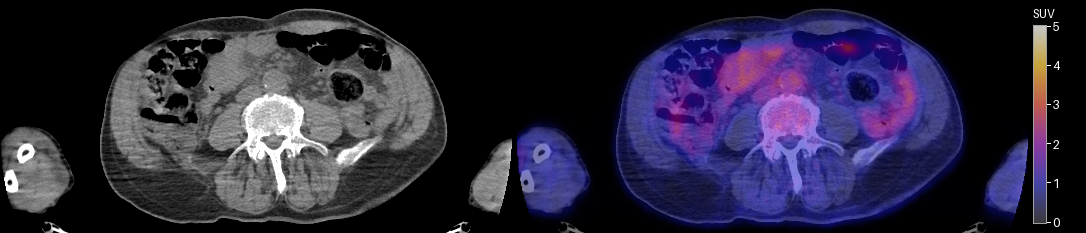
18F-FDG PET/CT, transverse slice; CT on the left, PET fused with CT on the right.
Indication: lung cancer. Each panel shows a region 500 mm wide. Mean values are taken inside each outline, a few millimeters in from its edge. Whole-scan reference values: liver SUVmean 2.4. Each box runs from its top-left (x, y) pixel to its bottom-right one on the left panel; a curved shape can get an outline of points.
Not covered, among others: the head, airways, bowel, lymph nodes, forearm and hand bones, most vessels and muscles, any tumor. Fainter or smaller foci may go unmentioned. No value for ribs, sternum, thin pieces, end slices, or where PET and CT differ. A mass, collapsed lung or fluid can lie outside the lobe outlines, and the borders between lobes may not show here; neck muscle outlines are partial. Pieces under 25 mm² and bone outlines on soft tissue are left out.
Lower abdomen, at the iliac crests.
On this slice:
Aorta: (263, 69) to (285, 91); SUVmean 2.2, similar to the liver
Inferior vena cava: (238, 86) to (260, 99)
Left deep back muscles: (285, 155) to (337, 206); SUVmean 0.9
Right deep back muscles: (217, 161) to (272, 210); SUVmean 0.9
Left psoas: (304, 102) to (339, 140); SUVmean 0.7
Right psoas: (209, 105) to (242, 148); SUVmean 0.8
Left ilium: (337, 141) to (373, 165)
Vertebrae (parts of two levels): outline (275, 95) (291, 100) (302, 110) (299, 133) (327, 150) (323, 154) (311, 146) (304, 146) (294, 154) (285, 147) (279, 154) (285, 182) (280, 191) (271, 157) (263, 148) (257, 151) (254, 159) (244, 148) (230, 158) (248, 138) (243, 119) (246, 108) (255, 100) and (258, 151) to (264, 158); SUVmean 1.8